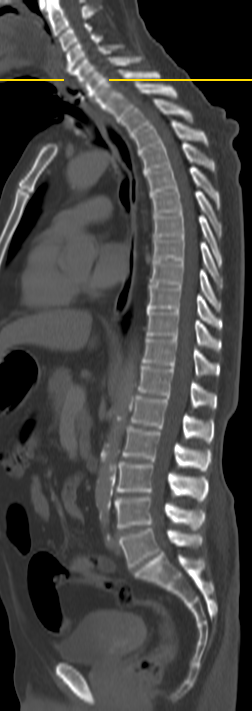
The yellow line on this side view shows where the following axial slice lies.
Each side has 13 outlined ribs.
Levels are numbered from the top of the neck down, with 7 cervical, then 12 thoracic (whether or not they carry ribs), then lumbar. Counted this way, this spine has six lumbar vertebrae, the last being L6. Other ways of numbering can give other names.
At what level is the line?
Level: C6.
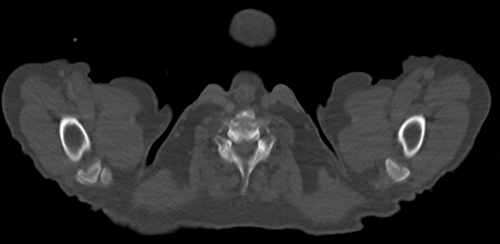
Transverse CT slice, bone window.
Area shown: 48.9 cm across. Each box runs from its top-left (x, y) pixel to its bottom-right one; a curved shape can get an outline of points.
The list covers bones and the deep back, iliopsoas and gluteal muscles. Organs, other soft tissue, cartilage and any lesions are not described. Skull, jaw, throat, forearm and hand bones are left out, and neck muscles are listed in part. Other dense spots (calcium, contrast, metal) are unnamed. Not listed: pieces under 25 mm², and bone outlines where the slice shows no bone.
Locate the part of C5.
At (236, 110) to (254, 119).
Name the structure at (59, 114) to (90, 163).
Right humerus.
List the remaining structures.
Left deep back muscles (part): (252, 167) to (280, 197)
Left humerus: (397, 114) to (425, 158)
Part of C7: outline (215, 137) (231, 141) (232, 149) (245, 167) (258, 148) (259, 140) (275, 138) (268, 156) (255, 163) (249, 172) (243, 192) (244, 181) (238, 166) (221, 157) (213, 140)
Right scapula: (75, 158) to (101, 184)
Right deep back muscles (part): (204, 162) to (236, 194)
Left scapula: (386, 158) to (409, 182)
C6 vertebra: (219, 120) to (269, 140)
Right clavicle: (100, 169) to (111, 184)